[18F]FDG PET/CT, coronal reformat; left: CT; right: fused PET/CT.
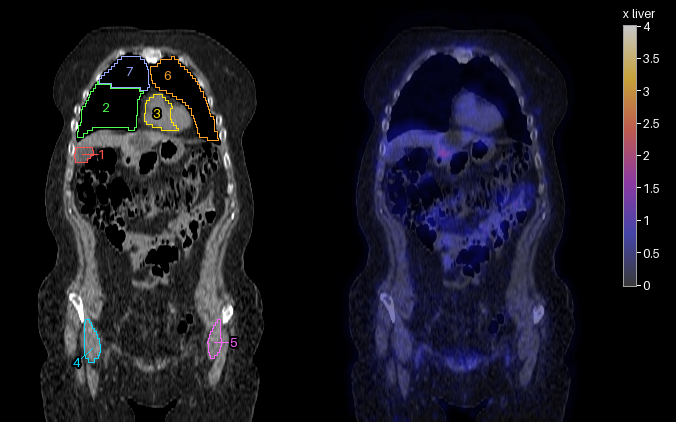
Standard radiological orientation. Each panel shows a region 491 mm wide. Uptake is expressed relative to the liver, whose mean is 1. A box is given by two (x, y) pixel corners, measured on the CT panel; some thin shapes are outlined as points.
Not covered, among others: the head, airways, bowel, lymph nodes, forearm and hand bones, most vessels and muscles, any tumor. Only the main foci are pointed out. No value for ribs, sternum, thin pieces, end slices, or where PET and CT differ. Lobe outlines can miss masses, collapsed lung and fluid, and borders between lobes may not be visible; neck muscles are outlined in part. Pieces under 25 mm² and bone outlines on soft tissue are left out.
The plane lies in the front part of the trunk.
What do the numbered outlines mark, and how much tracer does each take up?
1: gallbladder, mean uptake 0.5 times the liver's
2: right middle lobe, mean uptake 0.2 times the liver's
3: right ventricle, mean uptake 0.6 times the liver's
4: right iliopsoas, mean uptake 0.5 times the liver's
5: left iliopsoas
6: left upper lobe, mean uptake 0.1 times the liver's
7: right upper lobe, mean uptake 0.2 times the liver's
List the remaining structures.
Liver: (78, 131)-(166, 155)
Stomach: (122, 138)-(184, 174); mean uptake 0.3 times the liver's
Myocardium: (171, 106)-(191, 127)
Left ventricle: (180, 116)-(184, 121)
Right external iliac or femoral artery: (106, 350)-(108, 358)
Right gluteus minimus: (73, 309)-(76, 318)
Left ilium: (223, 306)-(232, 321)
Right ilium: (70, 294)-(83, 321)
Sternum: (143, 47)-(160, 62)
Right ribs: (96, 75)-(99, 80) and (84, 91)-(87, 99) and (75, 106)-(79, 115) and (71, 122)-(77, 130) and (69, 144)-(73, 155)
Left ribs: (198, 81)-(203, 87) and (208, 97)-(211, 105) and (216, 116)-(221, 124) and (219, 131)-(225, 140) and (224, 153)-(230, 165)